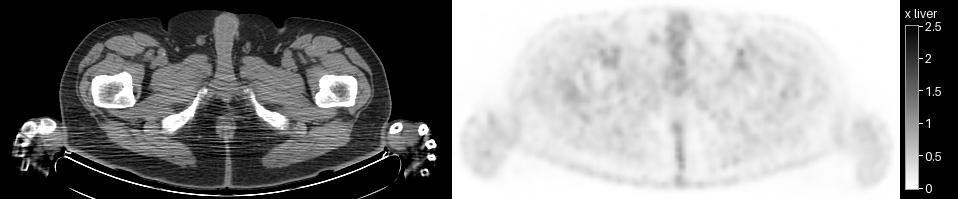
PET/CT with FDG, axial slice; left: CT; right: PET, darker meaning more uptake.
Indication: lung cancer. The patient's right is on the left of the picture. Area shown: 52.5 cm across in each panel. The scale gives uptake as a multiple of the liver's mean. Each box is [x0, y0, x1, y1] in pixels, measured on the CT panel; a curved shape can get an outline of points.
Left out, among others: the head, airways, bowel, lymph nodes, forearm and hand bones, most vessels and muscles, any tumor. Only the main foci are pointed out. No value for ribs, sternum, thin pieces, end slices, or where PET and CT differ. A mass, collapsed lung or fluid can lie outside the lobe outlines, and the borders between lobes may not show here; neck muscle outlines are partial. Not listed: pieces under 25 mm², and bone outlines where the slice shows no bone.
Pelvis.
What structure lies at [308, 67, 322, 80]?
Left iliopsoas.
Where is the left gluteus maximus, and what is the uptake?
At [264, 121, 350, 168]; mean uptake 0.3 times the liver's.
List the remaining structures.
Right gluteus maximus: [101, 121, 192, 165]; mean uptake 0.3 times the liver's
Right femur: [91, 72, 134, 108]; mean uptake 0.5 times the liver's
Right inferior pubic (ischiopubic) ramus and ischium: outline 202,89 206,92 197,103 192,116 174,131 164,131 162,121 187,109; mean uptake 0.3 times the liver's
Left femur: [316, 75, 357, 107]; mean uptake 0.4 times the liver's
Right iliopsoas: [128, 63, 141, 78]
Left inferior pubic (ischiopubic) ramus and ischium: outline 246,90 251,93 255,101 264,109 277,113 285,118 286,120 282,128 271,125 258,115 250,98 250,94 246,92